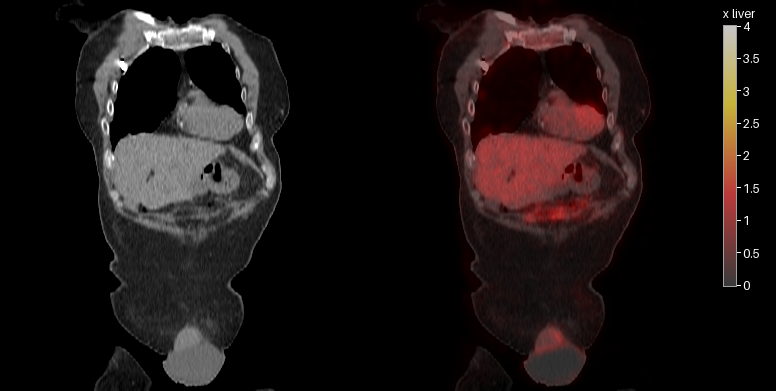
[18F]FDG PET/CT, coronal slice; left: CT; right: fused PET/CT.
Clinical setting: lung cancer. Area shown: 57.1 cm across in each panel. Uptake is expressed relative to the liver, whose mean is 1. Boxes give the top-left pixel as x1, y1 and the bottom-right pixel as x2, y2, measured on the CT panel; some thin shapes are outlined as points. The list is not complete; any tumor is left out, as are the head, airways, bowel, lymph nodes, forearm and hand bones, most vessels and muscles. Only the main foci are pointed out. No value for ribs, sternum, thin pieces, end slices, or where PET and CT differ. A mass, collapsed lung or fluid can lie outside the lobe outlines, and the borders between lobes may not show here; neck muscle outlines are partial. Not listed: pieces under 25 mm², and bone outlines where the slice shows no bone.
The plane lies in the front part of the trunk.
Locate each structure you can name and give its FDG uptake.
Structures:
Liver: x1=113 y1=135 x2=225 y2=209; here 1.0 times the whole liver's mean
Right middle lobe: x1=110 y1=97 x2=174 y2=146; mean uptake 0.3 times the liver's
Left upper lobe: x1=185 y1=44 x2=246 y2=112; mean uptake 0.2 times the liver's
Right upper lobe: x1=114 y1=47 x2=179 y2=105; mean uptake 0.2 times the liver's
Stomach: x1=190 y1=163 x2=239 y2=196; mean uptake 0.6 times the liver's
Myocardium: x1=220 y1=106 x2=241 y2=130
Right ventricle: x1=179 y1=88 x2=231 y2=140; mean uptake 0.7 times the liver's
Right clavicle: x1=140 y1=16 x2=151 y2=21
Sternum: x1=161 y1=25 x2=205 y2=49
Right ribs: x1=120 y1=63 x2=126 y2=71 and x1=113 y1=81 x2=117 y2=93 and x1=108 y1=100 x2=112 y2=115 and x1=102 y1=119 x2=108 y2=134
Left ribs: x1=223 y1=47 x2=229 y2=52 and x1=241 y1=88 x2=245 y2=99 and x1=249 y1=113 x2=251 y2=118